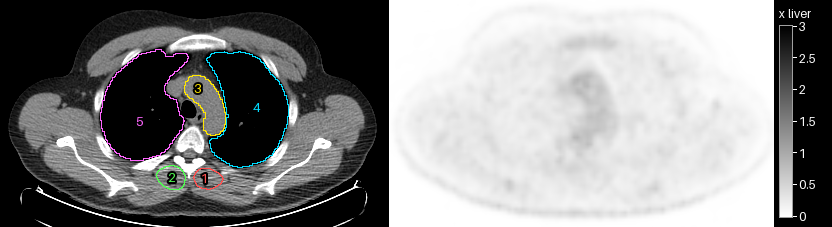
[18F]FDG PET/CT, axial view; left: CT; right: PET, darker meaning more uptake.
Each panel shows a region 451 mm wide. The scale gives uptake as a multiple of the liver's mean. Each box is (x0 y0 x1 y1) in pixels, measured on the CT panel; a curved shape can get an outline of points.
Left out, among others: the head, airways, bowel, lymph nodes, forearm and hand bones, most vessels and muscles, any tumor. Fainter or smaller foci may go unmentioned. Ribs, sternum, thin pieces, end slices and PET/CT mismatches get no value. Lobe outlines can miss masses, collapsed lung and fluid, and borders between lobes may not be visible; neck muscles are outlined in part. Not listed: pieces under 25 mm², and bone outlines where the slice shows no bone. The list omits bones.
The slice passes through the chest.
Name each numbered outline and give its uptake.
1: left paraspinal muscles, about 0.3 x liver
2: right paraspinal muscles, about 0.3 x liver
3: aorta, about 0.7 x liver
4: upper lobe of the left lung, about 0.2 x liver
5: upper lobe of the right lung, about 0.2 x liver